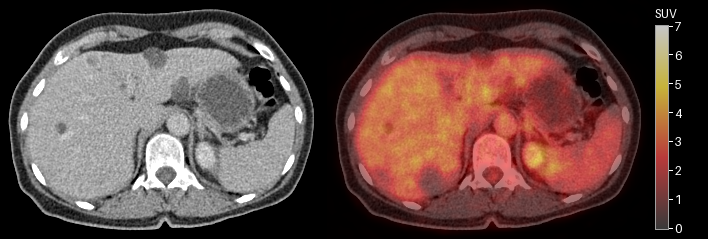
[18F]FDG PET/CT, axial slice; left: CT; right: fused PET/CT.
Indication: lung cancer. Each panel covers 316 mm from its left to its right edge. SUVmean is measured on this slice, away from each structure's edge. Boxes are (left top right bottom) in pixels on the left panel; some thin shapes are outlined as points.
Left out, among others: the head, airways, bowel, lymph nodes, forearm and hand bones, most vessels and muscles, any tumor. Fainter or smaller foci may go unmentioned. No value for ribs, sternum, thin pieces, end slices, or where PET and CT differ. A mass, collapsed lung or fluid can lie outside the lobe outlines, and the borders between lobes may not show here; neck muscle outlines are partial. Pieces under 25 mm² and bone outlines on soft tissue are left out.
Abdomen.
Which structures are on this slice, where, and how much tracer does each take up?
Anatomy and uptake:
Left adrenal: (198 121 209 137)
Left kidney: (196 141 217 172); mean SUV 3.8
Liver: (27 47 237 198); mean SUV 3.1
Spleen: (219 104 294 192); mean SUV 2.4
Stomach with its contents: (196 67 254 131); mean SUV 1.5
Aorta: (167 113 189 135); mean SUV 3.0
IVC: (134 116 147 127)
Portal or splenic vein: (125 76 135 97) and (239 133 252 140)
Left paraspinal muscles: (171 190 226 214); mean SUV 0.9
Right paraspinal muscles: (104 190 161 215); mean SUV 0.9
Vertebra: (144 133 189 189); mean SUV 2.5
Right ribs: (54 53 66 63) and (34 79 44 95) and (21 113 26 127) and (33 164 44 183) and (133 175 144 188) and (76 201 92 208)
Left ribs: (256 44 272 58) and (281 76 289 87) and (296 107 301 121) and (284 155 294 172) and (187 171 203 188) and (238 195 254 201)